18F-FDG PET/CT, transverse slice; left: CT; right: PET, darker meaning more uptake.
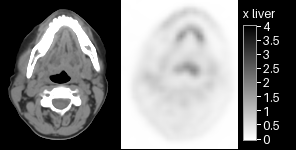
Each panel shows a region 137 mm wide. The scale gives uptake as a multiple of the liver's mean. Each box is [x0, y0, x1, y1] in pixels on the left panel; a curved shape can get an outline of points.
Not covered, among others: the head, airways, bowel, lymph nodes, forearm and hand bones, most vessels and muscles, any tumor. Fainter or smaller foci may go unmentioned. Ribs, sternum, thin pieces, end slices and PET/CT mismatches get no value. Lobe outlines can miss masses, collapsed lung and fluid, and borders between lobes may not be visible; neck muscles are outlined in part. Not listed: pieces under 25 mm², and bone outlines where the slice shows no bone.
Level of the upper cervical spine.
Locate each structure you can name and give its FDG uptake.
Structures:
- Cervical vertebra: [40, 88, 80, 114]
A focus of increased uptake lies at the level of the upper neck, left of the midline, in front of the spine, at [61, 64, 76, 74]; peak uptake 1.8 times the liver's mean. A focus of increased uptake lies at the level of the upper neck, over 4 cm in front of the spine, at [73, 31, 80, 39]; peak uptake 1.7 times the liver's mean.